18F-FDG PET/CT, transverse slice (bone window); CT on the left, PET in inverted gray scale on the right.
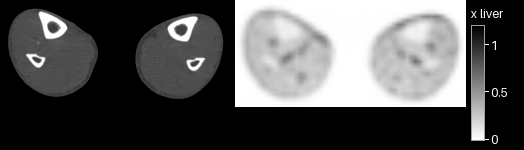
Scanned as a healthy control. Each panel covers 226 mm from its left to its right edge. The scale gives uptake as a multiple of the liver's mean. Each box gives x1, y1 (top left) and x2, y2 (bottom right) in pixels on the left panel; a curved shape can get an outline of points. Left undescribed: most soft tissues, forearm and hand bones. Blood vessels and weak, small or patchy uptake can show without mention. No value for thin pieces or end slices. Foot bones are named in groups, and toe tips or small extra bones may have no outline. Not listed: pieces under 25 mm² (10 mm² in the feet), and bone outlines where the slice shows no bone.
The slice passes through the lower legs.
| Structure | Location | Uptake |
|---|---|---|
| left fibula | x1=186 y1=57 x2=204 y2=71 | - |
| right fibula | x1=26 y1=53 x2=45 y2=68 | - |
| left tibia | x1=167 y1=15 x2=197 y2=42 | about 0.1 x liver |
| right tibia | x1=38 y1=11 x2=67 y2=40 | about 0.1 x liver |